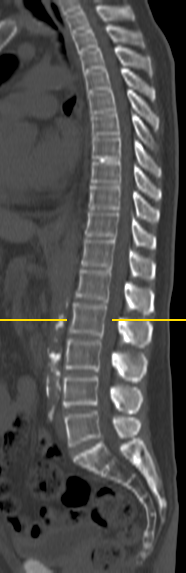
Sagittal CT along the spine; the yellow line, broken over the vertebra, marks the level of the next picture.
Level: L2.
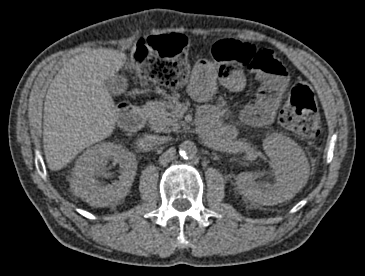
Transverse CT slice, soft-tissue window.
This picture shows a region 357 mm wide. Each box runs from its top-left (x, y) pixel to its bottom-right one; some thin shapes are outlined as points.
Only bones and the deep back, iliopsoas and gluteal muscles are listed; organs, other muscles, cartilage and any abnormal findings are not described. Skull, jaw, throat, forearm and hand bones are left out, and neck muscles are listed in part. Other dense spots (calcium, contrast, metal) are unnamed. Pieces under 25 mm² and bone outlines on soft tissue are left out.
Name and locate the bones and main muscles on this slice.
| Structure | Location |
|---|---|
| L2 vertebra | outline (179, 165) (190, 166) (198, 172) (202, 183) (201, 204) (219, 216) (208, 216) (208, 224) (203, 225) (193, 216) (186, 215) (182, 222) (184, 241) (180, 241) (178, 215) (169, 216) (164, 224) (156, 222) (156, 215) (145, 216) (162, 205) (160, 182) (166, 169) |
| left 11th rib | (328, 135) to (335, 162) |
| left 12th rib | (291, 200) to (305, 211) |
| right 11th rib | (35, 151) to (45, 176) |
| right 12th rib | (77, 209) to (93, 218) |
| left deep back muscles | (188, 216) to (270, 255) |
| right deep back muscles | (95, 222) to (176, 255) |
| left psoas | (205, 169) to (222, 204) |
| right psoas | (140, 168) to (156, 204) |